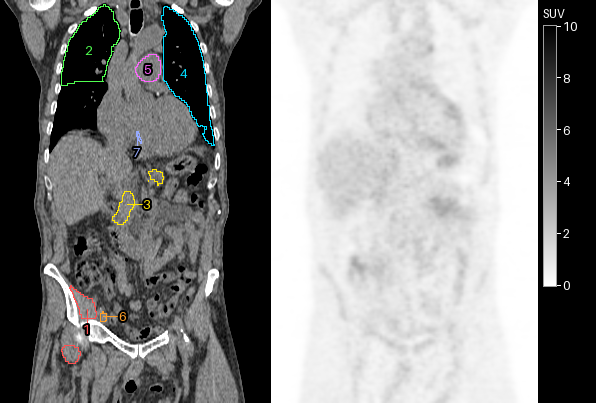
[18F]FDG PET/CT, coronal slice; left: CT; right: PET, darker meaning more uptake.
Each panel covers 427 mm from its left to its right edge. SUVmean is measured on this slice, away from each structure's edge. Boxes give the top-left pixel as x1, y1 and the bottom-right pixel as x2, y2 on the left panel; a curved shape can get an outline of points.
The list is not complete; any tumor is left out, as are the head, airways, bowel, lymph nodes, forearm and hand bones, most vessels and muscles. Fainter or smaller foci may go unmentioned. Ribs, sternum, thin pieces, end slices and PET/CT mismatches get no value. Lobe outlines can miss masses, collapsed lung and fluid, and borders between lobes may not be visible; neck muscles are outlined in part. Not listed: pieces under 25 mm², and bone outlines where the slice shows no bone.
The plane lies in the middle of the trunk.
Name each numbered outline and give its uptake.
1: right iliopsoas, SUVmean about 0.8
2: right upper lobe, SUVmean about 0.5
3: pancreas, SUVmean about 1.6
4: left upper lobe, SUVmean about 0.5
5: pulmonary artery, SUVmean about 1.4
6: right external iliac or femoral vein
7: right ventricle
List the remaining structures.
Liver: x1=49 y1=135 x2=132 y2=224; SUVmean about 1.8
Left lower lobe: x1=199 y1=126 x2=203 y2=134
Right lower lobe: x1=49 y1=142 x2=53 y2=149 and x1=56 y1=129 x2=59 y2=136
Right middle lobe: x1=51 y1=82 x2=106 y2=143; SUVmean about 0.6
Stomach: x1=165 y1=156 x2=196 y2=173; SUVmean about 1.9
Myocardium: outline 163,96 174,96 183,101 195,127 195,134 190,143 178,151 153,149 142,141 140,136 140,116 150,138 158,144 171,144 172,142 180,141 185,136 187,124 183,112 176,102 159,100 159,97; SUVmean about 2.1
Right atrium: x1=98 y1=90 x2=137 y2=140; SUVmean about 1.6
Left ventricle: x1=140 y1=101 x2=186 y2=143; SUVmean about 1.6
Aorta: outline 148,28 158,30 162,36 160,37 160,42 142,51 133,62 133,78 141,92 140,102 135,102 125,91 128,60 133,53 136,37; SUVmean about 1.6
Left femoral artery: x1=184 y1=336 x2=193 y2=353
Left external iliac or femoral artery: x1=174 y1=315 x2=183 y2=331
Right external iliac artery: x1=98 y1=307 x2=102 y2=312
Left external iliac or femoral vein: outline 172,321 176,322 177,324 178,333 185,343 185,350 180,350 178,346 177,332 171,325
Inferior vena cava: x1=107 y1=139 x2=125 y2=155; SUVmean about 1.7
Portal and splenic vein: x1=148 y1=180 x2=154 y2=185
Right gluteus medius: x1=46 y1=291 x2=54 y2=318; SUVmean about 0.6
Right gluteus minimus: x1=51 y1=277 x2=64 y2=320; SUVmean about 0.7
Left iliopsoas: x1=184 y1=281 x2=209 y2=340; SUVmean about 0.7
Left pubic bone: x1=139 y1=332 x2=168 y2=357; SUVmean about 1.6
Left ilium: x1=205 y1=268 x2=218 y2=295; SUVmean about 1.3
Right ilium, acetabulum and pubic bone: outline 48,262 55,266 66,283 74,300 77,320 89,321 91,319 92,321 100,322 114,336 125,343 135,345 135,357 131,357 125,351 117,348 110,340 105,340 104,342 89,340 87,330 82,325 76,325 68,320 67,302 62,285 54,276 44,273 44,268; SUVmean about 1.5
Right femur: x1=75 y1=332 x2=81 y2=340
Left humerus: x1=215 y1=0 x2=232 y2=5
Right humerus: x1=29 y1=0 x2=55 y2=10; SUVmean about 0.8
Right ribs: x1=84 y1=7 x2=96 y2=14 and x1=68 y1=24 x2=76 y2=33 and x1=61 y1=45 x2=66 y2=53 and x1=56 y1=64 x2=61 y2=72 and x1=55 y1=84 x2=59 y2=93 and x1=51 y1=101 x2=56 y2=113 and x1=46 y1=122 x2=52 y2=134 and x1=45 y1=148 x2=48 y2=160 and x1=45 y1=176 x2=50 y2=186
Left ribs: x1=172 y1=4 x2=182 y2=12 and x1=191 y1=21 x2=197 y2=29 and x1=200 y1=43 x2=206 y2=51 and x1=204 y1=64 x2=207 y2=72 and x1=207 y1=84 x2=210 y2=96 and x1=210 y1=107 x2=214 y2=117 and x1=213 y1=127 x2=218 y2=140 and x1=215 y1=154 x2=219 y2=168 and x1=208 y1=178 x2=216 y2=186
A focus of increased uptake lies in the chest, left of the midline, next to the left upper lobe and the aorta, at x1=156 y1=45 x2=160 y2=51; peak SUV 3.0 in this picture.